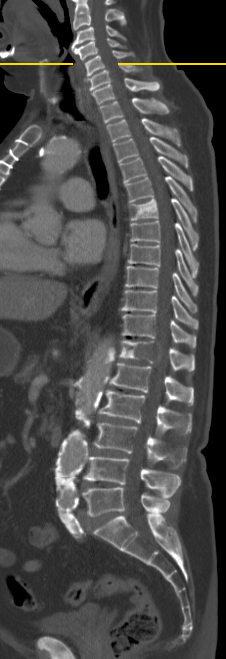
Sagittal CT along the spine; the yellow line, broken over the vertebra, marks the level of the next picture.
Level: C5.
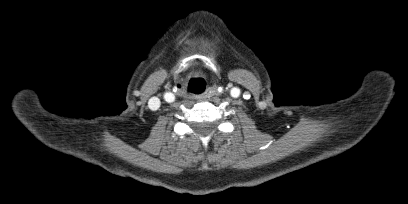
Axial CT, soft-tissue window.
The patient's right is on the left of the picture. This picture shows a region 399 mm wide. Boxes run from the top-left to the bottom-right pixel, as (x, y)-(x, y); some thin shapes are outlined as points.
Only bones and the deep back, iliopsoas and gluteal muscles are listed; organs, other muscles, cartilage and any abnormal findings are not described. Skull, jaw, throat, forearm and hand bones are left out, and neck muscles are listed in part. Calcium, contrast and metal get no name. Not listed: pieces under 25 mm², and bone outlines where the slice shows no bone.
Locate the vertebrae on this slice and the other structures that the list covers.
C5 vertebra at (176, 102)-(226, 121) and (219, 125)-(232, 132) and (179, 128)-(192, 135) and (224, 111)-(233, 115). The part of C6 is at (174, 123)-(187, 130). Left deep back muscles (part) at (216, 140)-(233, 159).